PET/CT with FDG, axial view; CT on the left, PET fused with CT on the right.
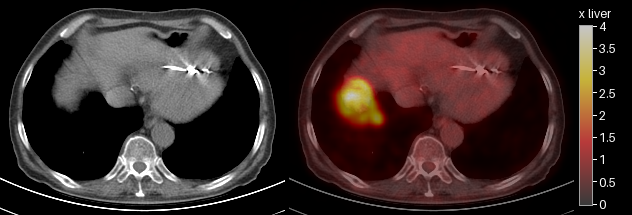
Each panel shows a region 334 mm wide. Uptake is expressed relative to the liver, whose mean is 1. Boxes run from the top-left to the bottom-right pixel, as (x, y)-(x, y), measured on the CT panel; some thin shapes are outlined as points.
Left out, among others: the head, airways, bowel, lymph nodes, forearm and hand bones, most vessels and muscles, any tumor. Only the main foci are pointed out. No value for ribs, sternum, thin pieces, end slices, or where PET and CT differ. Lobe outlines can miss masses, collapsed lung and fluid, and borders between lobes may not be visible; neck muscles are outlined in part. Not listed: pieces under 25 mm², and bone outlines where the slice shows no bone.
Level of the lung bases and upper abdomen.
Liver, (83, 27)-(167, 87), mean uptake on this slice 0.9 times the whole liver's mean. The lower lobe of the left lung is at (163, 92)-(258, 178), about 0.2 x liver. Lower lobe of the right lung, outline (54, 44) (59, 60) (50, 74) (52, 77) (45, 81) (49, 84) (43, 84) (43, 91) (39, 92) (39, 100) (43, 101) (38, 102) (38, 107) (44, 108) (39, 109) (41, 117) (49, 118) (45, 118) (45, 122) (60, 125) (57, 126) (58, 129) (94, 129) (102, 119) (97, 118) (101, 117) (101, 112) (96, 108) (96, 102) (92, 101) (92, 93) (102, 96) (112, 109) (137, 107) (140, 110) (139, 127) (123, 138) (111, 168) (100, 177) (78, 179) (50, 168) (28, 140) (23, 123) (24, 91) (41, 57), about 0.4 x liver. The middle lobe of the right lung is at (55, 42)-(66, 56). Upper lobe of the left lung (226, 59)-(258, 101): about 0.2 x liver. Stomach with its contents at (150, 32)-(182, 47). The heart muscle is at (161, 69)-(222, 116). Right ventricle at (138, 53)-(212, 87). Aorta (151, 123)-(175, 147): about 0.7 x liver. IVC at (105, 87)-(131, 106). Left paraspinal muscles, (144, 180)-(186, 195), about 0.3 x liver. The right paraspinal muscles are at (96, 179)-(135, 193), about 0.4 x liver. The vertebrae (parts of two levels) are at (117, 136)-(162, 183) and (136, 189)-(142, 196), about 0.7 x liver. Right ribs at (22, 67)-(31, 87) and (18, 123)-(28, 148) and (105, 158)-(122, 179) and (52, 171)-(79, 187). Left ribs at (253, 73)-(262, 92) and (254, 125)-(263, 152) and (157, 159)-(176, 180) and (201, 174)-(232, 189).
Increased uptake in the right lung field, in or next to the lower lobe of the right lung covers (46, 77)-(95, 126) (peak above the display maximum of 4 x liver).